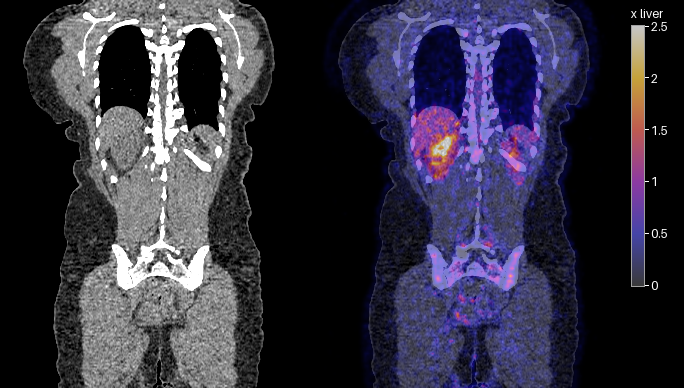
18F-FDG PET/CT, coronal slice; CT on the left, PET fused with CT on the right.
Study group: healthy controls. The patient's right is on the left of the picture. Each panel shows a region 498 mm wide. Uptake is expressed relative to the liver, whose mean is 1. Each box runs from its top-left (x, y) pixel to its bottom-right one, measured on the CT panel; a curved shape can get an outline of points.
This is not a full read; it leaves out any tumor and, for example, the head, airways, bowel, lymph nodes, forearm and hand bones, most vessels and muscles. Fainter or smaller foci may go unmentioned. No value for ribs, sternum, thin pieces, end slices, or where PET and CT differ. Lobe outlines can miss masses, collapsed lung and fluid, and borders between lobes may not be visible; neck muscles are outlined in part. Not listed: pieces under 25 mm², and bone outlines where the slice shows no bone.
The plane lies in the back part of the trunk.
Right kidney (111, 133) to (135, 170): mean uptake 2.0 times the liver's. Liver, (100, 107) to (141, 151), mean uptake on this slice 1.0 times the whole liver's mean. The left lower lobe is at (177, 34) to (221, 128), mean uptake 0.3 times the liver's. The right lower lobe is at (97, 41) to (149, 118), mean uptake 0.3 times the liver's. The left upper lobe is at (191, 29) to (208, 34). Right upper lobe, (101, 26) to (143, 53), mean uptake 0.2 times the liver's. Spleen: (194, 126) to (216, 148). Left deep back muscles, (166, 138) to (207, 254) and (166, 1) to (181, 41), mean uptake 0.3 times the liver's. The right deep back muscles are at (117, 167) to (160, 252) and (144, 4) to (160, 41), mean uptake 0.3 times the liver's. Left gluteus maximus (172, 266) to (232, 387): mean uptake 0.2 times the liver's. Right gluteus maximus, (84, 264) to (146, 387), mean uptake 0.2 times the liver's. Left gluteus medius: (205, 255) to (213, 268). The right gluteus medius is at (109, 255) to (116, 273). Left ilium, (187, 246) to (207, 289), mean uptake 0.8 times the liver's. Right ilium (112, 245) to (132, 289): mean uptake 0.6 times the liver's. Sacrum (129, 253) to (190, 286): mean uptake 0.7 times the liver's. Left scapula: outline (219, 10) (223, 13) (226, 13) (227, 15) (232, 15) (229, 21) (237, 35) (237, 39) (239, 42) (239, 52) (243, 59) (239, 68) (237, 65) (238, 42) (236, 40) (233, 29) (221, 17). Right scapula, outline (85, 12) (98, 19) (107, 18) (112, 13) (113, 17) (108, 21) (96, 22) (86, 35) (82, 68) (78, 53) (82, 49) (84, 37) (90, 28) (90, 23) (83, 17), mean uptake 0.3 times the liver's. Vertebrae (parts of 16 levels): (159, 4) to (163, 8) and (161, 26) to (165, 31) and (148, 29) to (151, 36) and (177, 29) to (180, 36) and (161, 37) to (167, 44) and (147, 42) to (179, 56) and (164, 56) to (175, 68) and (152, 57) to (162, 68) and (154, 66) to (158, 75) and (166, 66) to (172, 77) and (155, 79) to (158, 88) and (167, 79) to (173, 91) and (154, 94) to (158, 107) and (166, 94) to (176, 110) and (152, 107) to (160, 125) and (166, 110) to (177, 125) and (152, 124) to (162, 141) and (164, 129) to (179, 144) and (150, 146) to (157, 151) and (156, 146) to (168, 163) and (152, 163) to (153, 169) and (161, 168) to (165, 181) and (161, 189) to (165, 198) and (159, 208) to (163, 223) and (159, 227) to (163, 238) and outline (159, 240) (162, 240) (163, 244) (168, 248) (166, 248) (165, 246) (163, 246) (162, 248) (157, 248) (156, 246) (155, 248) (148, 249) (147, 252) (145, 252) (144, 254) (142, 247) (144, 249) (148, 249) (149, 247) (155, 245). Right ribs: (109, 19) to (136, 30) and (141, 28) to (147, 36) and (100, 35) to (106, 41) and (145, 40) to (149, 49) and (97, 45) to (101, 53) and (148, 51) to (152, 59) and (94, 61) to (97, 69) and (150, 66) to (154, 72) and (95, 78) to (99, 87) and (150, 79) to (154, 87) and (150, 94) to (153, 101) and (96, 95) to (99, 107) and (147, 108) to (152, 115) and (96, 116) to (99, 126) and (145, 126) to (150, 132) and (96, 138) to (99, 148) and (142, 146) to (147, 156) and (101, 160) to (105, 169) and (111, 176) to (116, 181). The left ribs are at (183, 23) to (214, 31) and (214, 38) to (220, 46) and (178, 40) to (184, 49) and (174, 53) to (178, 60) and (220, 54) to (224, 63) and (172, 66) to (176, 75) and (222, 72) to (226, 81) and (172, 78) to (176, 88) and (221, 89) to (224, 99) and (174, 94) to (178, 101) and (218, 105) to (223, 116) and (175, 108) to (182, 118) and (218, 123) to (223, 135) and (180, 126) to (187, 131) and (215, 145) to (220, 156) and outline (184, 149) (191, 152) (199, 160) (207, 164) (209, 169) (202, 169) (199, 167) (194, 162) (194, 160) (184, 151).
Increased uptake in or close to the right kidney lies at (117, 136) to (135, 156); peak over 2.5 x liver, where the scale ends.